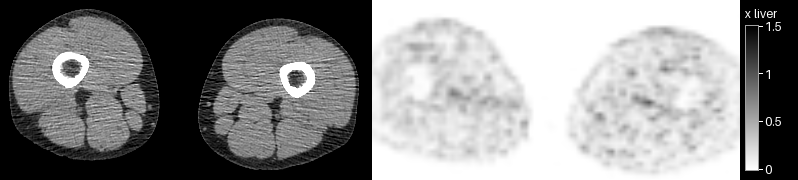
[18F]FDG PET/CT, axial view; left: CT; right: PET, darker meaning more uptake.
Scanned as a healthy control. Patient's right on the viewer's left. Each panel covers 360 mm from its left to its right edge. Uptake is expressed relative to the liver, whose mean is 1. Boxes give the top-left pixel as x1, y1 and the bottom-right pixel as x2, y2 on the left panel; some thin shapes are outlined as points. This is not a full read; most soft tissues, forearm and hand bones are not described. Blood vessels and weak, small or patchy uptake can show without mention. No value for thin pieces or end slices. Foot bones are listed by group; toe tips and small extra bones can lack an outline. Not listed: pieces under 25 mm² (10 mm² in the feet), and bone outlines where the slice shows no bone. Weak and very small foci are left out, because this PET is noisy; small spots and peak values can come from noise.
The slice passes through the thighs.
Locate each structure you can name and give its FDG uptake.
Left femur x1=279 y1=61 x2=315 y2=98: about 0.3 x liver. Right femur, x1=52 y1=51 x2=88 y2=88, about 0.3 x liver.